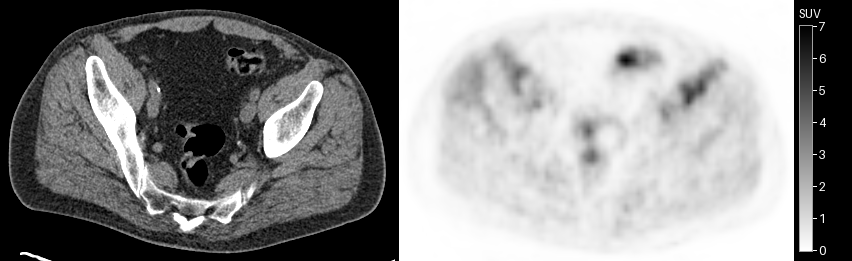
PET/CT with FDG, axial slice; CT on the left, PET in inverted gray scale on the right.
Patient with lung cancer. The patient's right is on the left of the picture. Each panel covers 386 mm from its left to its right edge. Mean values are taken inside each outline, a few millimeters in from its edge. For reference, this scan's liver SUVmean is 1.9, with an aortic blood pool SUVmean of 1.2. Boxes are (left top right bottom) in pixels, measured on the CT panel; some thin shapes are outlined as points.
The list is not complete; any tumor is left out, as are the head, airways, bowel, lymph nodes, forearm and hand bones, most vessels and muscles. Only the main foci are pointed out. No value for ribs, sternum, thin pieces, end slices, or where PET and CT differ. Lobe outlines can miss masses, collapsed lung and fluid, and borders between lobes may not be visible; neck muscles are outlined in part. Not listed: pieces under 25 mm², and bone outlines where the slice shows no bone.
The slice passes through the pelvis.
| Structure | Location | Uptake |
|---|---|---|
| left iliac artery | (250 87 260 100) | - |
| right iliac artery | (148 78 160 96) | - |
| left iliac vein | (241 100 255 122) | - |
| right iliac vein | (147 95 158 116) | - |
| left gluteus maximus | (235 167 357 231) | SUVmean about 1.0 |
| right gluteus maximus | (38 138 144 223) | SUVmean about 0.8 |
| left gluteus medius | (279 91 358 173) | SUVmean about 1.1 |
| right gluteus medius | (42 61 109 162) | SUVmean about 1.3 |
| left gluteus minimus | outline 328,86 337,89 331,122 320,139 306,151 295,153 296,147 315,125 | SUVmean about 1.6 |
| right gluteus minimus | outline 76,54 83,58 84,94 103,127 104,137 96,136 88,128 71,100 68,71 | SUVmean about 2.4 |
| left iliopsoas | (258 61 321 116) | SUVmean about 2.1 away from the focus |
| right iliopsoas | (93 40 144 105) | SUVmean about 2.4 |
| left ilium | (263 80 322 158) and (248 188 253 198) | SUVmean about 1.3 |
| right ilium | (85 56 142 190) | SUVmean about 1.2 |
| sacrum | outline 145,168 153,185 173,196 216,202 239,192 242,205 228,222 209,218 216,210 215,205 209,205 202,212 204,219 198,225 182,230 174,219 177,206 172,202 161,213 146,210 146,202 140,195 | SUVmean about 0.9 |
Focal uptake at the edge of the left iliopsoas, at (284 79 305 104): peak SUV 5.5 in this picture.
There is also increased uptake at (219 52 237 66) (peak SUV 6.9 in this picture), outside the named organs.